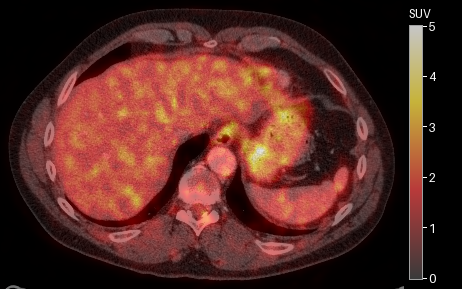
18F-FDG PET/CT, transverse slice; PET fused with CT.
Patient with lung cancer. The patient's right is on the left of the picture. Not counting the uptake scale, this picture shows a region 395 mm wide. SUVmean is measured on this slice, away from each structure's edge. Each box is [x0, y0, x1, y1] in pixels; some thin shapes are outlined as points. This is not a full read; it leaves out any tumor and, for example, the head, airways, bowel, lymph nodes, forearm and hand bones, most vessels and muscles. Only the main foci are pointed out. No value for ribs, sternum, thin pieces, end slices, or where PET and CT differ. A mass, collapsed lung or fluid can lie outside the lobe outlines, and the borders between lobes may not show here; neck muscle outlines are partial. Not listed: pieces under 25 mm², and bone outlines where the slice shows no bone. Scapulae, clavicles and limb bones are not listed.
Level of the lung bases and upper abdomen.
| Structure | Location | Uptake |
|---|---|---|
| liver | [53, 55, 264, 219] | SUVmean about 2.0 |
| left lower lobe | outline 237,172 247,202 260,217 280,228 307,231 293,236 273,236 248,227 234,213 227,199 228,187 | SUVmean about 0.4 |
| right lower lobe | outline 199,135 206,135 206,145 187,161 169,199 152,217 118,227 97,222 129,220 143,211 170,180 177,151 | - |
| right middle lobe | outline 123,44 129,44 126,56 110,63 99,73 79,80 96,61 | - |
| spleen | [247, 167, 347, 223] | SUVmean about 1.7 |
| stomach | [244, 101, 310, 180] | SUVmean about 2.6; in or next to it: peak over SUV 5, where the scale ends |
| aorta | [207, 146, 235, 174] | SUVmean about 1.7 |
| inferior vena cava | [173, 127, 193, 142] | - |
| left deep back muscles | [202, 224, 256, 265] | SUVmean about 0.7 |
| right deep back muscles | [125, 221, 192, 259] | SUVmean about 0.8 |
| vertebrae (parts of two levels) | [179, 175, 218, 203] and [179, 211, 190, 216] and [208, 211, 216, 216] and outline 177,214 190,217 196,221 212,218 216,215 218,215 218,219 215,222 207,223 196,234 189,223 177,219 | - |
| right ribs | [57, 72, 76, 103] and [45, 123, 53, 145] and [47, 161, 55, 180] and [57, 198, 76, 219] and [110, 231, 138, 242] | - |
| left ribs | [324, 69, 346, 93] and [357, 117, 366, 137] and [357, 155, 364, 177] and [333, 203, 352, 223] and [256, 240, 292, 253] | - |